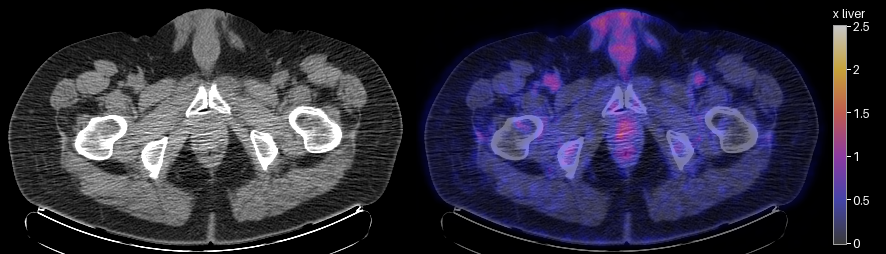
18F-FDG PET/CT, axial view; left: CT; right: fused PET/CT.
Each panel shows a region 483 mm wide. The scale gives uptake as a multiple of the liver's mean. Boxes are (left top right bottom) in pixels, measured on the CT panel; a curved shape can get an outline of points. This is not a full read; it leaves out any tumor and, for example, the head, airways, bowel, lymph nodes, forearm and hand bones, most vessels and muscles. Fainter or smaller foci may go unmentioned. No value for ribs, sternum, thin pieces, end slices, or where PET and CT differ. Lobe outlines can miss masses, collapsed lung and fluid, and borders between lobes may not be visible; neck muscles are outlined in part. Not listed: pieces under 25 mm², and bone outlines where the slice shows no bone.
The slice passes through the pelvis.
Left gluteus maximus, (232 150 350 220), mean uptake 0.3 times the liver's. Right gluteus maximus (67 158 190 223): mean uptake 0.3 times the liver's. Left iliopsoas (291 86 311 103): mean uptake 0.4 times the liver's. Right iliopsoas (104 89 127 110): mean uptake 0.3 times the liver's. Left ischium (250 130 276 169): mean uptake 0.5 times the liver's. Left pubic bone (209 85 229 113): mean uptake 0.5 times the liver's. Right ischium (141 138 166 177): mean uptake 0.7 times the liver's. Right pubic bone (186 87 206 116): mean uptake 0.6 times the liver's. The left femur is at (289 106 340 151), mean uptake 0.2 times the liver's. The right femur is at (75 115 127 159), mean uptake 0.3 times the liver's.